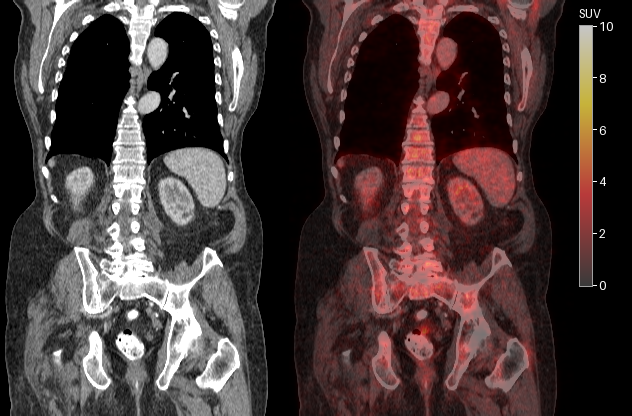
[18F]FDG PET/CT, coronal slice; left: CT; right: fused PET/CT.
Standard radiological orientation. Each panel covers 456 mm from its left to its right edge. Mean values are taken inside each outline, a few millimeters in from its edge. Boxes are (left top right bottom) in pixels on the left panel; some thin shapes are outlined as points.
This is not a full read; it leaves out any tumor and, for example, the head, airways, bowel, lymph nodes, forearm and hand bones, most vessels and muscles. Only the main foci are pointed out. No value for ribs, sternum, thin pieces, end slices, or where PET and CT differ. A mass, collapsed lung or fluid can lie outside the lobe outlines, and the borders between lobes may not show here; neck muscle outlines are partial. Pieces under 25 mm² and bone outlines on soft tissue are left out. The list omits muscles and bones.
The plane lies in the back part of the trunk.
| Structure | Location | Uptake |
|---|---|---|
| left kidney | (157 178 193 224) | SUVmean about 2.6 |
| right kidney | (66 167 93 209) | SUVmean about 1.8 |
| liver | (48 159 55 168) | - |
| left lower lobe | (143 60 226 162) | SUVmean about 0.7 |
| right lower lobe | (46 56 130 164) | SUVmean about 0.4 |
| left upper lobe | (155 13 213 78) | SUVmean about 0.5 |
| right upper lobe | (68 15 128 66) | SUVmean about 0.5 |
| spleen | (162 148 225 207) | SUVmean about 2.3 |
| aorta | (148 37 166 68) and (137 92 160 113) | SUVmean about 2.0 |
On PET there is increased uptake at (166 186 172 194), in or next to the left kidney (peak SUV 4.7 in this picture).
There is also increased uptake at (133 328 137 333) (peak SUV 4.8 in this picture).